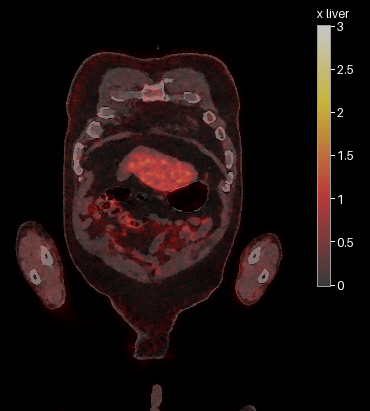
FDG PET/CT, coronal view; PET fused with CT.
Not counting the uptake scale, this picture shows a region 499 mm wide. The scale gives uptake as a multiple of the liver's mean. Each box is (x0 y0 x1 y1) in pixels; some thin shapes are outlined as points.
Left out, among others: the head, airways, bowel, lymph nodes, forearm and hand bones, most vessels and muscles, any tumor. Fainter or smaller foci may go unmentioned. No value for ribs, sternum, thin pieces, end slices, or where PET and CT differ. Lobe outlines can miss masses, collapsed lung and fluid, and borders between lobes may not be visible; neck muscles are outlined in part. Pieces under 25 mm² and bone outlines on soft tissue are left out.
The plane lies in the front part of the trunk.
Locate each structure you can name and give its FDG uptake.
The liver is at (116 145 196 190), mean uptake on this slice 0.9 times the whole liver's mean. Stomach with its contents, (166 179 209 210), about 0.1 x liver. Sternum: (141 81 164 100). Right ribs: (112 96 114 99) and (97 107 107 116) and (86 122 90 135) and (74 142 80 153). Left ribs: (194 94 199 101) and (202 111 215 121) and (214 127 224 139) and (225 150 232 158).